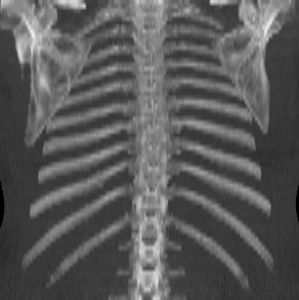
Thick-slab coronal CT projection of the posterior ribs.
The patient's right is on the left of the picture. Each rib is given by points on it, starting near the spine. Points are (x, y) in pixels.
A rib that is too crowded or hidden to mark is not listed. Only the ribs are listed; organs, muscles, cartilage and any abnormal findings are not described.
Right rib 1: (118, 5)
Right rib 2: (119, 14) (78, 33)
Left rib 2: (219, 26)
Right rib 3: (118, 32) (98, 37)
Left rib 3: (178, 32) (198, 32) (218, 36)
Right rib 4: (119, 48) (98, 57)
Left rib 4: (177, 46) (198, 49)
Right rib 5: (119, 66) (99, 74) (78, 82)
Left rib 5: (177, 63) (198, 66) (219, 70)
Right rib 6: (120, 85) (99, 92) (79, 98)
Left rib 6: (178, 80) (198, 82) (220, 87)
Right rib 7: (121, 105) (101, 112) (80, 118)
Left rib 7: (179, 103) (200, 103) (221, 108)
Right rib 8: (122, 126) (102, 132) (81, 139)
Left rib 8: (180, 122) (201, 126) (223, 132)
Right rib 9: (123, 145) (102, 155) (81, 164)
Left rib 9: (181, 143) (202, 150) (223, 159)
Right rib 10: (122, 166) (101, 178) (80, 188)
Left rib 10: (181, 166) (201, 173) (221, 183)
Right rib 11: (121, 191) (100, 203) (78, 216)
Left rib 11: (179, 191) (200, 199) (220, 212)
Right rib 12: (120, 225) (98, 238) (77, 254)
Left rib 12: (178, 224) (198, 236) (219, 251)